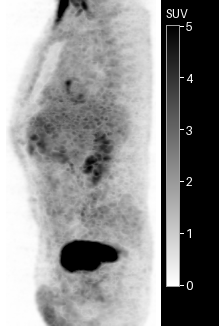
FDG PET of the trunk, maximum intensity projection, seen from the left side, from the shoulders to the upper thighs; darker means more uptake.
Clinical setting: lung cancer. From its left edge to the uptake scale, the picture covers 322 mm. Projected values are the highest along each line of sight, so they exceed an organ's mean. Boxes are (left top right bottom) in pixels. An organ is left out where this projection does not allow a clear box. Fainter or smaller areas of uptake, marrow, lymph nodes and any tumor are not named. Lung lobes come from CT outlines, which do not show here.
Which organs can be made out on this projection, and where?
[{"structure": "liver", "location": "(20 92 127 173)", "uptake": "projected value about SUV 2.7"}, {"structure": "urinary bladder", "location": "(58 239 113 282)", "uptake": "peak above SUV 5, the top of the scale"}, {"structure": "kidney region", "location": "(83 130 115 188)", "uptake": "peak above SUV 5, the top of the scale"}]
There is a focus of increased uptake at the level of the lower neck (peak above SUV 5, the top of the scale), at (61 0 70 17). Focal uptake at the level of the lower neck, at (53 0 64 24): peak above SUV 5, the top of the scale. A focus of increased uptake lies at the level of the lower neck, at (70 0 91 13); peak above SUV 5, the top of the scale.
Further areas of uptake project over the abdomen or pelvis at (105 244 118 261); peak above SUV 5, the top of the scale.